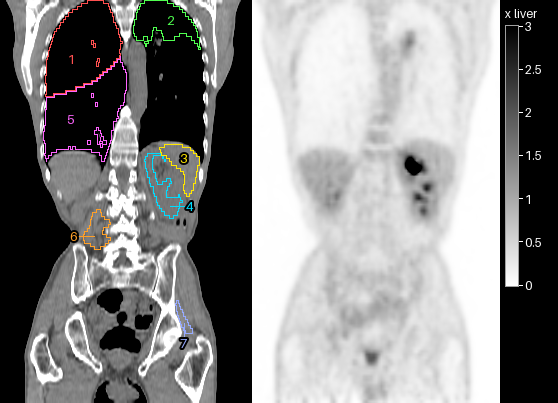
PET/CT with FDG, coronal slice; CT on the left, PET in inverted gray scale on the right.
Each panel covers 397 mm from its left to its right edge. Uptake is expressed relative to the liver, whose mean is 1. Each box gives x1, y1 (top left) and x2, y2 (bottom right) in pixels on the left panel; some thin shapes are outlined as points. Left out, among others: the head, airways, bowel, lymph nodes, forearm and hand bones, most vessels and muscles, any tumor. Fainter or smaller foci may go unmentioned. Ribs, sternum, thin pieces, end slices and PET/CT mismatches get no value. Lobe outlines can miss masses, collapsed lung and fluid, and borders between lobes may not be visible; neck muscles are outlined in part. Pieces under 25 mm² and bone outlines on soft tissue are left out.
The plane lies in the back part of the trunk.
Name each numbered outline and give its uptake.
1: right upper lobe, mean uptake 0.1 times the liver's
2: left upper lobe, mean uptake 0.2 times the liver's
3: spleen, mean uptake 0.8 times the liver's
4: left kidney, mean uptake 1.4 times the liver's
5: right lower lobe, mean uptake 0.2 times the liver's
6: right deep back muscles, mean uptake 0.5 times the liver's
7: left gluteus minimus
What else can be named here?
Liver: x1=49 y1=153 x2=99 y2=202; mean uptake on this slice 1.0 times the whole liver's mean
Left lower lobe: x1=139 y1=34 x2=204 y2=158; mean uptake 0.2 times the liver's
Aorta: x1=128 y1=41 x2=146 y2=121; mean uptake 0.7 times the liver's
Left deep back muscles: x1=139 y1=219 x2=153 y2=243
Right gluteus maximus: x1=39 y1=303 x2=47 y2=315
Left gluteus medius: x1=178 y1=256 x2=210 y2=333; mean uptake 0.3 times the liver's
Right gluteus medius: outline 67,253 72,253 72,271 69,278 69,293 67,294 66,299 64,300 64,302 61,303 61,305 50,305 49,306 48,318 46,319 46,321 44,322 44,324 42,325 40,330 38,330 40,324 40,316 42,315 42,312 44,311 44,309 47,309 48,306 50,305 51,294 52,291 54,290 54,284 56,280 56,275 58,274 59,269 61,268 62,262 64,261 65,256 67,255; mean uptake 0.4 times the liver's
Left ilium, acetabulum and ischium: x1=138 y1=244 x2=180 y2=377; mean uptake 0.5 times the liver's
Right hip bone: x1=65 y1=312 x2=101 y2=374; mean uptake 0.7 times the liver's
Right ilium: x1=71 y1=244 x2=89 y2=302; mean uptake 0.8 times the liver's
Sacrum: x1=87 y1=259 x2=157 y2=296; mean uptake 0.7 times the liver's
Left femur: x1=175 y1=337 x2=212 y2=402 and x1=169 y1=334 x2=179 y2=346; mean uptake 0.2 times the liver's
Right femur: x1=30 y1=334 x2=61 y2=383; mean uptake 0.2 times the liver's
Right humerus: x1=24 y1=0 x2=35 y2=5
Left scapula: outline 194,0 221,0 221,2 216,3 214,22 216,47 215,86 211,83 211,75 214,74 215,65 213,22 208,9 203,8 202,5 194,2; mean uptake 0.4 times the liver's
Right scapula: outline 36,0 58,0 58,2 55,8 47,8 43,12 42,18 39,19 28,62 31,93 27,93 22,71 23,50 26,43 26,6 31,6; mean uptake 0.5 times the liver's
Vertebrae (parts of 12 levels): x1=116 y1=0 x2=133 y2=21 and x1=119 y1=22 x2=131 y2=33 and x1=122 y1=34 x2=129 y2=40 and x1=123 y1=106 x2=128 y2=111 and x1=116 y1=112 x2=134 y2=127 and x1=112 y1=128 x2=137 y2=146 and x1=110 y1=150 x2=137 y2=168 and x1=109 y1=169 x2=116 y2=183 and x1=129 y1=169 x2=135 y2=180 and outline 131,184 133,184 137,194 144,194 144,199 131,200 131,208 124,208 121,205 116,211 112,211 113,203 111,199 106,199 105,196 102,199 95,199 98,191 101,194 107,194 109,187 113,187 114,200 119,200 120,194 123,194 125,199 129,200 129,187 and x1=115 y1=191 x2=117 y2=196 and x1=106 y1=206 x2=111 y2=215 and x1=133 y1=206 x2=137 y2=218 and x1=112 y1=212 x2=133 y2=233 and x1=149 y1=216 x2=152 y2=221 and outline 134,228 138,228 139,233 135,237 136,246 133,252 131,249 127,249 126,246 117,246 116,249 112,249 109,252 107,247 109,244 114,244 120,234 127,237 128,241 133,241 135,236 and x1=103 y1=247 x2=117 y2=258 and x1=126 y1=247 x2=152 y2=258; mean uptake 0.8 times the liver's
Right ribs: x1=111 y1=6 x2=113 y2=11 and x1=58 y1=9 x2=67 y2=21 and x1=45 y1=34 x2=50 y2=46 and x1=43 y1=50 x2=46 y2=58 and x1=41 y1=66 x2=45 y2=77 and x1=40 y1=84 x2=44 y2=96 and x1=41 y1=103 x2=44 y2=111 and x1=40 y1=122 x2=42 y2=133 and x1=41 y1=144 x2=43 y2=155 and x1=45 y1=169 x2=49 y2=180 and x1=57 y1=191 x2=60 y2=196
Left ribs: x1=175 y1=0 x2=185 y2=8 and x1=135 y1=3 x2=137 y2=8 and x1=193 y1=19 x2=201 y2=30 and x1=200 y1=37 x2=205 y2=46 and x1=203 y1=53 x2=207 y2=61 and x1=203 y1=72 x2=207 y2=83 and x1=203 y1=94 x2=207 y2=105 and x1=203 y1=112 x2=207 y2=124 and x1=203 y1=141 x2=207 y2=152 and x1=200 y1=169 x2=202 y2=180
On PET there is increased uptake at x1=153 y1=156 x2=172 y2=174, x1=163 y1=194 x2=170 y2=199 and x1=172 y1=184 x2=177 y2=190, in or next to the left kidney (brightest of these: peak above 3 times the liver's mean, the top of the scale).
Focal uptake in the chest, left of the midline, next to the left lower lobe, at x1=155 y1=37 x2=159 y2=46: peak uptake 1.5 times the liver's mean.